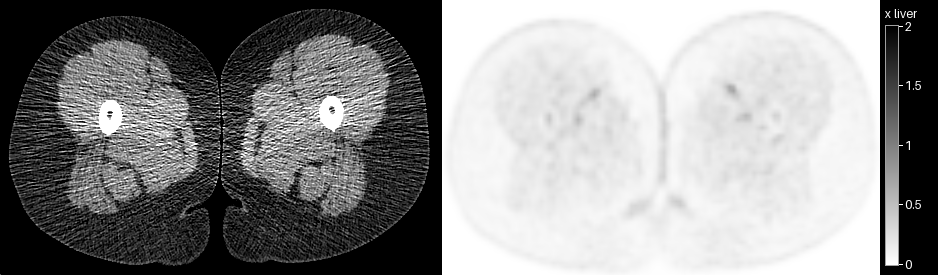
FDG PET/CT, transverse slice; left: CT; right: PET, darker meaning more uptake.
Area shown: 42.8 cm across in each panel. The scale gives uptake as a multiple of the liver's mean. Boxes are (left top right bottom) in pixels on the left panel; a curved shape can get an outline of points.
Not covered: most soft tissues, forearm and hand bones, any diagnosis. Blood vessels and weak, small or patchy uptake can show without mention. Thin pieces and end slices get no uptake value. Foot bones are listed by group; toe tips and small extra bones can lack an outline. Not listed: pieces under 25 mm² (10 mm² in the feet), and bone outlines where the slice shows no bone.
Thigh level.
Structures:
- Left gluteus maximus: (329 157 359 212); mean uptake 0.2 times the liver's
- Right gluteus maximus: (75 162 105 207); mean uptake 0.2 times the liver's
- Left femur: (319 95 343 130); mean uptake 0.2 times the liver's
- Right femur: (98 99 122 134); mean uptake 0.2 times the liver's